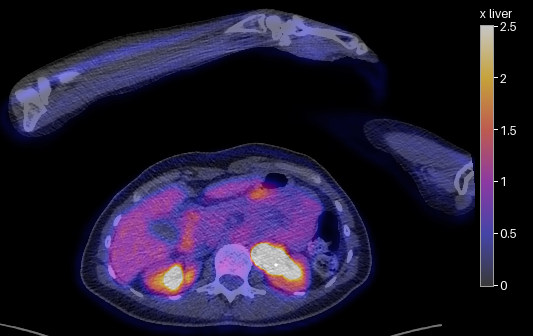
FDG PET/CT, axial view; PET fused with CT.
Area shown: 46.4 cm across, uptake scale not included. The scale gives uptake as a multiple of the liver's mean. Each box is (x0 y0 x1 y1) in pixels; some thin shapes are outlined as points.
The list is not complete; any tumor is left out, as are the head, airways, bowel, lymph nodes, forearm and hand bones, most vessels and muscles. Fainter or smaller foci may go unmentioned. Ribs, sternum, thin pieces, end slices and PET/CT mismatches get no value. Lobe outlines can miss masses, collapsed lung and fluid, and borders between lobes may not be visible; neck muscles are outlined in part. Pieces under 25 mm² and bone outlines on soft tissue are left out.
The slice passes through the abdomen.
The gallbladder is at (155 213 178 232), mean uptake 0.6 times the liver's. The left kidney is at (265 254 310 290). Right kidney (144 259 201 293): mean uptake 1.9 times the liver's. The liver is at (112 180 195 282) and (202 170 269 198), here 0.9 times the whole liver's mean. Pancreas, (193 202 241 235), mean uptake 0.8 times the liver's. The stomach is at (256 171 295 215), mean uptake 0.7 times the liver's. Aorta at (235 226 250 242). Inferior vena cava at (205 228 223 242). Left deep back muscles (234 294 294 319): mean uptake 0.3 times the liver's. Right deep back muscles (161 295 225 316): mean uptake 0.2 times the liver's. Left psoas: (252 258 260 280). Right psoas: (204 260 211 277). The left humerus is at (454 163 472 194), mean uptake 0.2 times the liver's. Right humerus, (21 83 45 130), mean uptake 0.2 times the liver's. Vertebra outline 229,244 246,249 251,261 246,282 265,293 255,293 253,297 238,293 229,300 222,291 211,294 197,290 214,282 217,276 215,257 221,247: mean uptake 0.8 times the liver's. Right ribs at (114 215 120 225) and (106 237 109 246) and (109 266 114 277) and (130 289 142 296) and (169 295 179 299). Left ribs: (335 201 340 210) and (344 226 350 236) and (348 251 351 262) and (326 277 334 287) and (295 292 303 294).
Increased uptake in or close to the left kidney lies at (251 243 301 280); peak above 2.5 times the liver's mean, the top of the scale. On PET there is increased uptake at (160 265 182 290), in or next to the right kidney (peak above 2.5 times the liver's mean, the top of the scale).